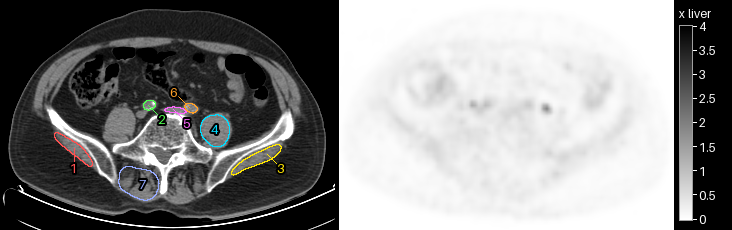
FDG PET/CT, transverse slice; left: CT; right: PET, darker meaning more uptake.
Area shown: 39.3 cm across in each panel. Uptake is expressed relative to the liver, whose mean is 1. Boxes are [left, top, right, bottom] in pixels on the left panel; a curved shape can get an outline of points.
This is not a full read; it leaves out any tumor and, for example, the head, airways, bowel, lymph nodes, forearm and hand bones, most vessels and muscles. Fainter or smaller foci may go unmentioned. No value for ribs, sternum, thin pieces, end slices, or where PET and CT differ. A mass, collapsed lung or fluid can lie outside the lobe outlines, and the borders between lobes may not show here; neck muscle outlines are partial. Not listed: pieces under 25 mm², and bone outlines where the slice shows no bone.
Level of the iliac crests.
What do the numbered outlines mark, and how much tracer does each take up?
1: right gluteus medius, mean uptake 0.2 times the liver's
2: right iliac artery
3: left gluteus medius, mean uptake 0.2 times the liver's
4: left psoas, mean uptake 0.3 times the liver's
5: left iliac vein
6: left iliac artery
7: right deep back muscles, mean uptake 0.3 times the liver's
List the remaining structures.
Right iliac vein: [136, 110, 145, 118]
Left deep back muscles: [170, 173, 202, 202]; mean uptake 0.3 times the liver's
Right psoas: [105, 108, 135, 140]; mean uptake 0.4 times the liver's
Left ilium: outline 288,114 291,117 292,132 287,138 242,157 230,168 223,181 208,191 208,176 221,152 262,140 273,131 282,116; mean uptake 0.5 times the liver's
Right ilium: outline 49,110 71,129 105,148 114,167 113,182 99,172 95,161 84,147 52,122; mean uptake 0.5 times the liver's
Vertebra: outline 161,115 175,115 186,119 195,142 211,151 205,162 184,161 171,167 166,175 165,191 162,193 162,175 156,165 146,164 113,151 116,145 132,141 152,117; mean uptake 0.3 times the liver's